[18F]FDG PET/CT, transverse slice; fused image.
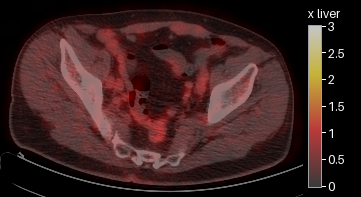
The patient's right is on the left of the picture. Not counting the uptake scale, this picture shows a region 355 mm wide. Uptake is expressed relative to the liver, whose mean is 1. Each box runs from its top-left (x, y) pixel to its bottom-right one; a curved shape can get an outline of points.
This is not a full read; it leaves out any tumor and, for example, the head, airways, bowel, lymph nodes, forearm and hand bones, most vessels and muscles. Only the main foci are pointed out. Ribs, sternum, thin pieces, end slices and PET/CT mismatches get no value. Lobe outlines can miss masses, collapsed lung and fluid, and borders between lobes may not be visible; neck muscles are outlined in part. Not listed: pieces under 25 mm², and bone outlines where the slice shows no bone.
The slice passes through the pelvis.
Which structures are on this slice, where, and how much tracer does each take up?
The left iliac artery is at (200, 68) to (207, 79). Right iliac artery at (107, 76) to (114, 87). Left iliac vein: (195, 76) to (205, 93). The right iliac vein is at (114, 81) to (123, 92). Left gluteus maximus (182, 133) to (263, 169): mean uptake 0.3 times the liver's. Right gluteus maximus (40, 110) to (114, 162): mean uptake 0.3 times the liver's. The left gluteus medius is at (219, 73) to (285, 134), mean uptake 0.3 times the liver's. Right gluteus medius outline (36, 41) (43, 43) (41, 64) (45, 76) (67, 101) (84, 114) (83, 119) (59, 110) (39, 110) (29, 102) (22, 85) (22, 66) (27, 50): mean uptake 0.4 times the liver's. The left gluteus minimus is at outline (266, 68) (270, 68) (273, 75) (264, 94) (246, 110) (230, 116) (253, 93) (260, 73), mean uptake 0.2 times the liver's. Right gluteus minimus, outline (49, 37) (55, 39) (59, 70) (77, 95) (78, 102) (66, 96) (47, 72) (43, 50), mean uptake 0.4 times the liver's. Left iliopsoas, (210, 48) to (260, 83), mean uptake 0.3 times the liver's. Right iliopsoas, (65, 30) to (109, 79), mean uptake 0.4 times the liver's. The left ilium is at (208, 64) to (257, 123), mean uptake 0.4 times the liver's. The right ilium is at outline (62, 39) (69, 45) (81, 66) (101, 84) (101, 111) (110, 124) (109, 136) (102, 135) (83, 101) (62, 74), mean uptake 0.4 times the liver's. The sacrum is at (132, 150) to (184, 168) and (112, 133) to (131, 157), mean uptake 0.3 times the liver's.